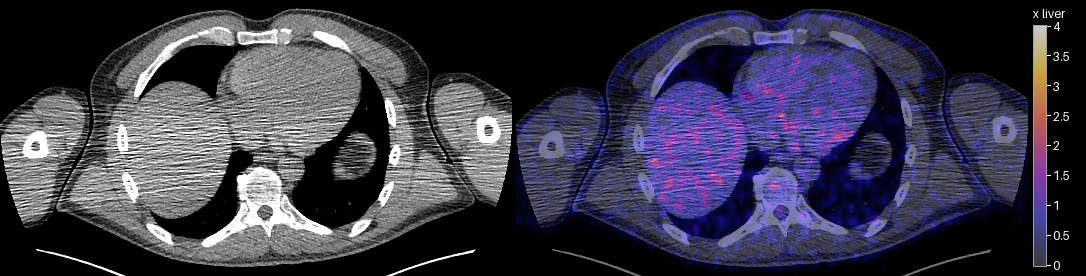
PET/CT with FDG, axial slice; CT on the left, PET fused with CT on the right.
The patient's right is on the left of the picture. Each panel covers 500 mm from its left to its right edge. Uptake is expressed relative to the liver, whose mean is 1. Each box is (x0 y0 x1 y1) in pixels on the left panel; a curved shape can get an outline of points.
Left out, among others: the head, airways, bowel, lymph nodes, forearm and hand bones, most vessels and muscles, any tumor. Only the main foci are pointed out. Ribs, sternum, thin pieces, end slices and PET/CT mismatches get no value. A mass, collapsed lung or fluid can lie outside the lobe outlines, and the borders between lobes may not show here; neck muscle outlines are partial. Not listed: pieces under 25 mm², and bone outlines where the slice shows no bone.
Lower chest and upper abdomen.
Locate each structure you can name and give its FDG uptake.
On this slice:
- Liver: (130 82 229 217); here 1.0 times the whole liver's mean
- Left lower lobe: (293 135 389 227); mean uptake 0.3 times the liver's
- Right lower lobe: outline 236,150 248,153 251,163 235,176 235,210 225,226 206,237 195,238 175,235 158,223 155,215 167,219 183,218 203,207 218,189 230,153; mean uptake 0.4 times the liver's
- Right middle lobe: (143 46 235 97); mean uptake 0.2 times the liver's
- Left upper lobe: (341 69 387 140); mean uptake 0.2 times the liver's
- Myocardium: outline 324,54 340,54 353,63 359,77 359,93 353,112 333,138 314,149 297,150 289,142 311,139 327,130 343,109 351,90 349,71 337,61 326,61 315,67 305,77 296,95 283,106 277,124 272,119 272,105 298,68; mean uptake 0.7 times the liver's
- Left atrium: (274 130 287 141)
- Right atrium: (223 99 270 140); mean uptake 0.8 times the liver's
- Left ventricle: (277 62 350 141); mean uptake 0.8 times the liver's
- Right ventricle: (231 46 323 113); mean uptake 0.9 times the liver's
- Aorta: (279 158 304 181); mean uptake 0.7 times the liver's
- Inferior vena cava: (235 136 260 149)
- Left deep back muscles: (274 227 319 249); mean uptake 0.3 times the liver's
- Right deep back muscles: (221 227 265 252); mean uptake 0.4 times the liver's
- Left humerus: (476 116 500 143); mean uptake 0.4 times the liver's
- Right humerus: (23 131 48 158); mean uptake 0.3 times the liver's
- Sternum: (237 30 278 44)
- Vertebrae (parts of two levels): (238 168 296 230) and (257 220 279 235); mean uptake 0.8 times the liver's
- Right ribs: outline 163,52 165,55 160,57 159,65 143,86 142,92 135,96 135,88 141,74 and (118 126 126 153) and (123 174 137 201) and outline 243,203 247,211 236,230 213,244 208,246 203,244 204,240 226,227 236,217 and (147 225 173 244)
- Left ribs: (334 37 350 50) and (386 100 394 125) and (389 146 399 164) and (378 183 391 206) and outline 283,196 300,214 330,232 315,232 300,227 282,207 and (349 220 368 236)